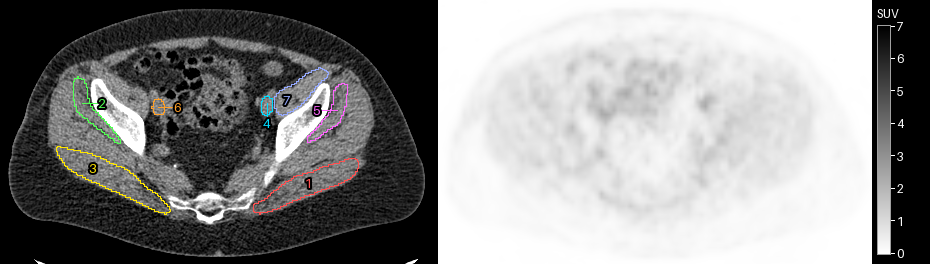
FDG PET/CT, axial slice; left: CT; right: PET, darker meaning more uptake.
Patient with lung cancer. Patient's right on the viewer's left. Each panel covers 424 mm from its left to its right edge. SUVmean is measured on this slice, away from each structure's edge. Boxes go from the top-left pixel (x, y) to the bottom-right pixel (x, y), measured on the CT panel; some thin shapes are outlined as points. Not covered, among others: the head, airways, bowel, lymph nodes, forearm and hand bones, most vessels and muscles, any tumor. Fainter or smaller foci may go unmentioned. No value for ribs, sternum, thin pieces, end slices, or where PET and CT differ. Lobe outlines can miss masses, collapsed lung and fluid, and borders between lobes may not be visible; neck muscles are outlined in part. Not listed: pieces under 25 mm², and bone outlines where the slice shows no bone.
Pelvic level.
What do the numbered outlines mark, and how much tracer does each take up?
1: left gluteus maximus, SUVmean 0.6
2: right gluteus minimus, SUVmean 0.9
3: right gluteus maximus, SUVmean 0.6
4: left external iliac vein
5: left gluteus minimus, SUVmean 0.8
6: right external iliac vein
7: left iliopsoas, SUVmean 0.8
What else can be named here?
Left external iliac artery: (268, 89) to (277, 98)
Right external iliac artery: (150, 89) to (158, 100)
Left gluteus medius: outline (348, 84) (360, 87) (369, 110) (369, 128) (363, 142) (349, 154) (294, 168) (294, 161) (311, 144) (334, 132) (347, 120); SUVmean 0.8
Right gluteus medius: outline (62, 83) (69, 87) (73, 115) (100, 133) (129, 162) (96, 149) (74, 149) (53, 142) (50, 134) (51, 98); SUVmean 0.7
Right iliopsoas: (93, 66) to (147, 112); SUVmean 0.8
Left ilium: (274, 84) to (329, 165) and (265, 167) to (275, 185); SUVmean 1.2
Right ilium: (91, 79) to (144, 154); SUVmean 1.1
Sacrum: (168, 189) to (255, 223); SUVmean 0.8